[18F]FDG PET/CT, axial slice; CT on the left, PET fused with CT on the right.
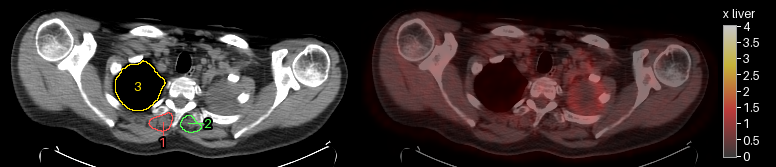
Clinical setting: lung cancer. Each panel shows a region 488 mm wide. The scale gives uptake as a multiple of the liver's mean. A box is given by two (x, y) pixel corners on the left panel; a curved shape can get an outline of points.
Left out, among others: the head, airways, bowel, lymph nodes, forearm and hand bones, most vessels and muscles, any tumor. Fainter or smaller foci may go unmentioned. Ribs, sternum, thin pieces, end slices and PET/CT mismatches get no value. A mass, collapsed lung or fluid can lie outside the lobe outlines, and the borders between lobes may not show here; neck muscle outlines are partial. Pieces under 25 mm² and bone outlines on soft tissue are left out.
Level of the thoracic inlet.
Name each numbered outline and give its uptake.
1: right deep back muscles, mean uptake 0.5 times the liver's
2: left deep back muscles, mean uptake 0.3 times the liver's
3: right upper lobe, mean uptake 0.3 times the liver's
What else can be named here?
Left clavicle: (222, 35)-(245, 47)
Right clavicle: (133, 26)-(161, 36)
Left humerus: (292, 45)-(329, 86); mean uptake 0.2 times the liver's
Right humerus: (36, 19)-(72, 61); mean uptake 0.3 times the liver's
Left scapula: outline (283, 49) (289, 53) (290, 62) (303, 81) (301, 88) (281, 101) (258, 124) (236, 136) (239, 131) (258, 120) (272, 105) (276, 88) (273, 53); mean uptake 0.3 times the liver's
Right scapula: outline (76, 31) (89, 33) (95, 42) (94, 50) (82, 74) (83, 89) (88, 100) (112, 121) (112, 125) (109, 125) (93, 110) (78, 87) (58, 67) (58, 60) (73, 42); mean uptake 0.4 times the liver's
Vertebrae (parts of three levels): (177, 78)-(194, 84) and (170, 81)-(193, 98) and (166, 100)-(173, 106) and outline (192, 104) (194, 107) (185, 111) (173, 125) (172, 124) (175, 118) (175, 112) (170, 107) (180, 110) and (155, 106)-(167, 115) and (194, 112)-(202, 122); mean uptake 0.7 times the liver's
Right ribs: (129, 55)-(142, 63) and (110, 63)-(120, 74) and (106, 94)-(119, 108) and (152, 100)-(161, 110)
Left ribs: (228, 74)-(237, 82) and (196, 87)-(201, 93) and (237, 94)-(248, 102) and (203, 111)-(237, 123)